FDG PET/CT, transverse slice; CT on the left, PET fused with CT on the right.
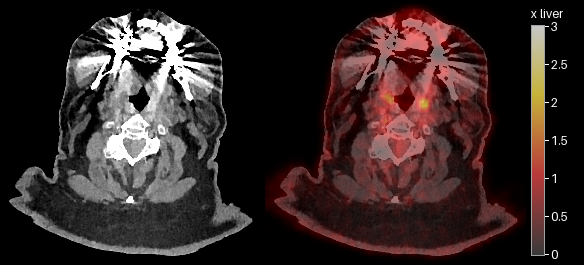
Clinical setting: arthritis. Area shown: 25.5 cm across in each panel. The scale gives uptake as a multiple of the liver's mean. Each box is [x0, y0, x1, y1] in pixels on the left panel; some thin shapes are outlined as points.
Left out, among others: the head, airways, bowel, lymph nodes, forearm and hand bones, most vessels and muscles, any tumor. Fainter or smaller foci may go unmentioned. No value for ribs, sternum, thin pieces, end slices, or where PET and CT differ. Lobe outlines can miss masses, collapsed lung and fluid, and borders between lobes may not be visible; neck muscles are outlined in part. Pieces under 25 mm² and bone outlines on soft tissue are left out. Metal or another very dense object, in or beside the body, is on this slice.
Level of the upper cervical spine.
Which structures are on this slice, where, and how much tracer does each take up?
Structures:
Cervical vertebrae (parts of two levels): [126, 115, 148, 129] and [103, 124, 160, 160] and [160, 125, 166, 134]; about 0.5 x liver
A focus of increased uptake lies at the level of the upper neck, left of the midline, in front of the spine, at [154, 98, 163, 109]; up to 2.0 x liver. Focal uptake at the level of the upper neck, near the midline, in front of the spine, at [119, 94, 128, 102]: up to 1.6 x liver.